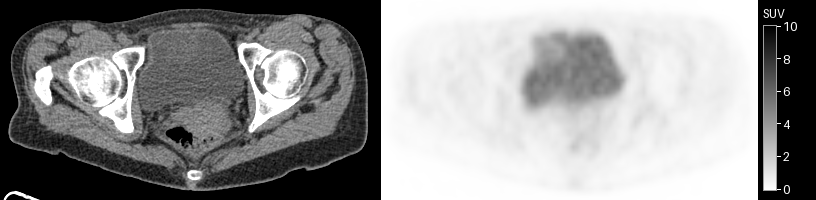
FDG PET/CT, transverse slice; left: CT; right: PET, darker meaning more uptake.
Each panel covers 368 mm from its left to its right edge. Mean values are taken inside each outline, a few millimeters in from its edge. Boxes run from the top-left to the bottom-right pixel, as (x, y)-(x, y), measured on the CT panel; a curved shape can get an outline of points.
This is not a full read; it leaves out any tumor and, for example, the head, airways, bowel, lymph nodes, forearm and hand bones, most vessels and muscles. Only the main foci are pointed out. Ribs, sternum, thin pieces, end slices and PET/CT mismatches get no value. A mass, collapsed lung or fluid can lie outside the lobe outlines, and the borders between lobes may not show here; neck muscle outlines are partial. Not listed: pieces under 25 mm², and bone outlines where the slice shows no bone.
Pelvic level.
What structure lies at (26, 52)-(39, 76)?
Right gluteus medius.
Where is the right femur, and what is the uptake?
At (58, 56)-(120, 107) and (34, 66)-(56, 104); mean SUV 0.7.
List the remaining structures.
Left iliopsoas muscle: (260, 20)-(301, 46); mean SUV 0.7
Left gluteus minimus: (311, 44)-(331, 97); mean SUV 0.5
Right gluteus maximus: outline (41, 104) (70, 109) (121, 143) (165, 149) (173, 157) (173, 163) (157, 165) (55, 131) (41, 122) (38, 116); mean SUV 0.5
Right iliopsoas muscle: (80, 29)-(113, 49); mean SUV 0.6
Left pelvic bone around the acetabulum: outline (241, 43) (256, 43) (270, 50) (265, 57) (267, 62) (262, 68) (260, 63) (254, 72) (260, 91) (296, 98) (288, 108) (269, 117) (253, 131) (249, 131) (249, 126) (257, 106) (251, 80) (238, 57) (237, 46); mean SUV 1.1
Left femur: (261, 49)-(306, 98); mean SUV 0.5
Left gluteus medius: (322, 57)-(348, 105); mean SUV 0.8
Right external iliac or femoral vein: (121, 38)-(131, 45)
Right external iliac or femoral artery: (117, 33)-(125, 40)
Left external iliac or femoral artery: (252, 29)-(259, 34)
Left gluteus maximus: outline (342, 100) (341, 116) (328, 131) (236, 165) (225, 168) (215, 165) (226, 150) (245, 146) (325, 104); mean SUV 0.5
Coccyx or lowest sacrum: (188, 170)-(200, 179)
Left external iliac or femoral vein: (245, 33)-(253, 42)
Right acetabulum, superior pubic ramus and ischium: (100, 47)-(144, 132); mean SUV 1.0
Bladder: (138, 34)-(242, 109); SUV up to 5.8 here